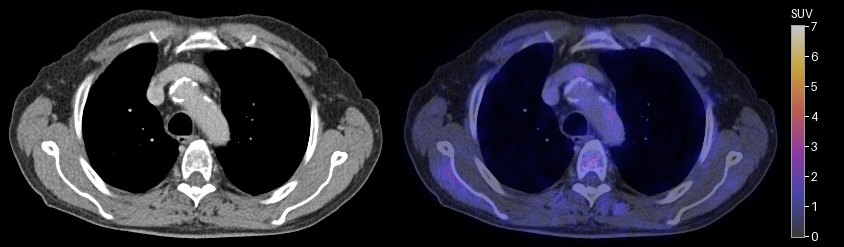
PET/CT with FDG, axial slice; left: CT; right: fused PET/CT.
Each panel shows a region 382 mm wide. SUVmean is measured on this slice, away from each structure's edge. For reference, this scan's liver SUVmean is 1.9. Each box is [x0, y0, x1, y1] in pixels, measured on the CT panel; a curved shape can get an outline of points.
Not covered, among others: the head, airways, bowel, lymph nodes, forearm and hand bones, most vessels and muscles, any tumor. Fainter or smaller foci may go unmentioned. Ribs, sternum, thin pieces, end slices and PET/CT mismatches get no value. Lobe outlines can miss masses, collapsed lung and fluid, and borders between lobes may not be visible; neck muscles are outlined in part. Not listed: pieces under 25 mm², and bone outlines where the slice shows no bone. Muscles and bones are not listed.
Chest.
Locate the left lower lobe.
At [230, 176, 280, 193].
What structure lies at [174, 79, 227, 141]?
Aorta, SUVmean 1.3, below the liver.
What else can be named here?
Left upper lobe: [207, 48, 309, 182]; SUVmean 0.3, well below the liver
Right upper lobe: [82, 45, 178, 192]; SUVmean 0.3, well below the liver